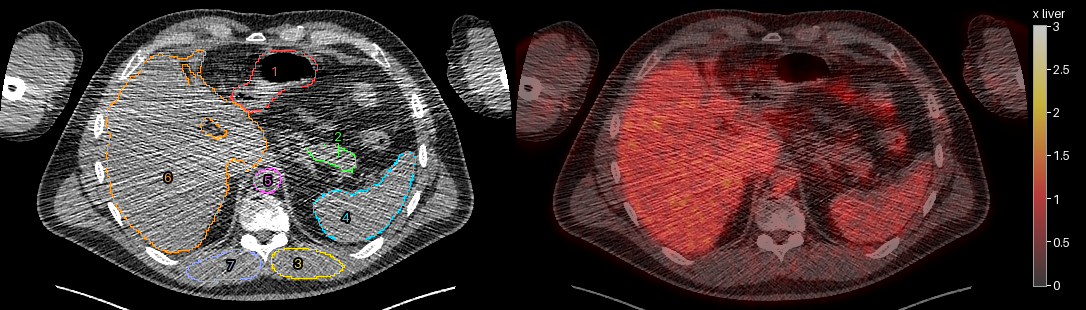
[18F]FDG PET/CT, transverse slice; CT on the left, PET fused with CT on the right.
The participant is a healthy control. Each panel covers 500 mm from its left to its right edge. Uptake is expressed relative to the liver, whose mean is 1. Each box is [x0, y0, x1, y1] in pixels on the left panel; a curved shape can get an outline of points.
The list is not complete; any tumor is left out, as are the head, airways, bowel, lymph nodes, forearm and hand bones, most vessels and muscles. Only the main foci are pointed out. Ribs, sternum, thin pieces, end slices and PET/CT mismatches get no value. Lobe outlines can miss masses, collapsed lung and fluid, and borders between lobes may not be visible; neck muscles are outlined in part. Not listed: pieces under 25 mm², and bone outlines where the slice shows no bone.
The slice passes through the abdomen.
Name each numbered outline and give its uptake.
1: stomach, mean uptake 0.2 times the liver's
2: pancreas, mean uptake 0.4 times the liver's
3: left deep back muscles, mean uptake 0.3 times the liver's
4: spleen, mean uptake 0.7 times the liver's
5: aorta, mean uptake 0.8 times the liver's
6: liver, mean uptake on this slice 1.0 times the whole liver's mean
7: right deep back muscles, mean uptake 0.3 times the liver's
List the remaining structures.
Inferior vena cava: [227, 159, 244, 175]
Portal and splenic vein: [206, 128, 214, 133]
Left humerus: [501, 75, 506, 86]
Right humerus: [2, 76, 25, 100]; mean uptake 0.2 times the liver's
Sternum: [247, 33, 264, 40]
Vertebrae (parts of two levels): [252, 208, 288, 230] and [243, 234, 256, 241] and [272, 234, 283, 239] and outline 283,237 287,239 287,242 272,248 265,261 256,250 243,247 241,244 241,240 245,240 260,246 270,245
Right ribs: [121, 57, 136, 76] and [94, 115, 102, 136] and [95, 162, 103, 181] and [107, 202, 120, 224] and [146, 248, 176, 264]
Left ribs: [412, 94, 422, 116] and [420, 145, 427, 165] and [408, 191, 419, 215] and [351, 237, 382, 258]